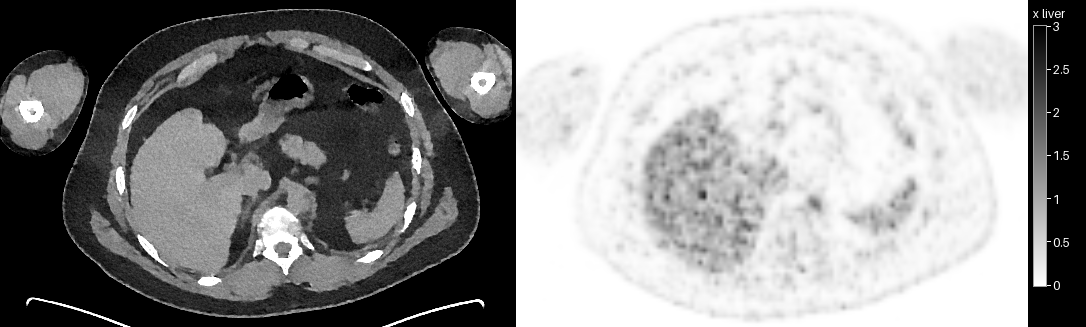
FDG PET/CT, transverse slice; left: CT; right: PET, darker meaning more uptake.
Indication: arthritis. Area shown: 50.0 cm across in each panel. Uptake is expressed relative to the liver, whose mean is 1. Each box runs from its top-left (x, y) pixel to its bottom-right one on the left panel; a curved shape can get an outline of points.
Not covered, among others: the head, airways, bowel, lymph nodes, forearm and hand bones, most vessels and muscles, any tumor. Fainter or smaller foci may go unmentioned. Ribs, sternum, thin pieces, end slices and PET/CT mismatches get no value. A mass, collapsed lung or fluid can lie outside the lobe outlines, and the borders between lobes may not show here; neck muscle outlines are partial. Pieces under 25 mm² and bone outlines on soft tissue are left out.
Abdomen.
The right adrenal gland is at (239, 196) to (257, 224). Liver, (130, 108) to (271, 272), here 1.0 times the whole liver's mean. Pancreas (276, 134) to (331, 170) and (341, 170) to (347, 179): mean uptake 0.2 times the liver's. Spleen, (348, 171) to (404, 242), mean uptake 0.7 times the liver's. Stomach (236, 73) to (311, 141): mean uptake 0.2 times the liver's. Aorta (287, 191) to (309, 212): mean uptake 1.2 times the liver's. Inferior vena cava: (242, 193) to (257, 196). Portal and splenic vein: (210, 167) to (238, 184) and (359, 197) to (372, 206). Left deep back muscles, (291, 257) to (354, 287), mean uptake 0.3 times the liver's. Right deep back muscles, (221, 262) to (280, 296), mean uptake 0.3 times the liver's. Left humerus, (471, 71) to (495, 92), mean uptake 0.2 times the liver's. Right humerus (18, 99) to (42, 121): mean uptake 0.2 times the liver's. Vertebrae (parts of two levels): (261, 208) to (300, 255) and (267, 253) to (298, 276). Right ribs: (123, 106) to (136, 128) and (117, 168) to (123, 193) and (138, 235) to (166, 265) and (254, 241) to (262, 255) and (198, 277) to (220, 285). The left ribs are at (363, 61) to (371, 70) and (401, 94) to (413, 116) and (414, 149) to (420, 173) and (401, 203) to (414, 231) and (301, 234) to (313, 249) and (357, 250) to (382, 262).